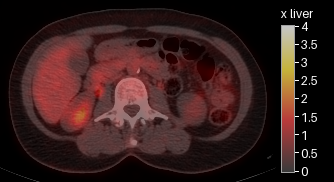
18F-FDG PET/CT, axial slice; fused image.
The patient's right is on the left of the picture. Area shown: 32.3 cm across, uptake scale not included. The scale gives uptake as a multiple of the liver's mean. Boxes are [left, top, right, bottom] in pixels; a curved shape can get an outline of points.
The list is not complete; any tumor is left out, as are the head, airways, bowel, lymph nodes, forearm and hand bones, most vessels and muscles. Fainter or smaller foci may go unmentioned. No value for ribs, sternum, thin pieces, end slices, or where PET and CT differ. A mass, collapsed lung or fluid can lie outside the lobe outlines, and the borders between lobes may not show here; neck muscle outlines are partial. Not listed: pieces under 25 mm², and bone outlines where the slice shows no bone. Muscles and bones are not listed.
Abdominal level.
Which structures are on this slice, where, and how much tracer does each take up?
The gallbladder is at [69, 48, 88, 73], mean uptake 0.4 times the liver's. Left kidney: [176, 93, 206, 124]. Right kidney [61, 92, 95, 131]: mean uptake 1.3 times the liver's. The liver is at [33, 36, 92, 123] and [101, 38, 130, 44], here 1.0 times the whole liver's mean. The pancreas is at [102, 62, 118, 72]. Stomach [97, 38, 159, 59]: mean uptake 0.4 times the liver's. Aorta at [126, 62, 139, 74]. The inferior vena cava is at [111, 75, 116, 79].